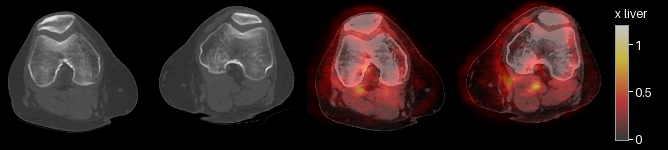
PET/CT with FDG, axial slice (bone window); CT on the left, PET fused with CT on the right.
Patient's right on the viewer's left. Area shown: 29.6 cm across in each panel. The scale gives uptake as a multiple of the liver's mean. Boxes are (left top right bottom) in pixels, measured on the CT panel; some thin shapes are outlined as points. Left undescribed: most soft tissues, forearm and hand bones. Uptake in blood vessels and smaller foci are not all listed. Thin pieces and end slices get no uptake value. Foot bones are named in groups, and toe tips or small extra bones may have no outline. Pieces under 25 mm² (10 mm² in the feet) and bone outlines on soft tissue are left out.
Level of the knees.
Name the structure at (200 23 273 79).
Left femur, mean uptake 0.1 times the liver's.
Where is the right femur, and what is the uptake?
At (28 33 100 85); mean uptake 0.2 times the liver's.
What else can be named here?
Right patella: (37 14 74 35); mean uptake 0.2 times the liver's
Left patella: (231 10 263 25); mean uptake 0.1 times the liver's